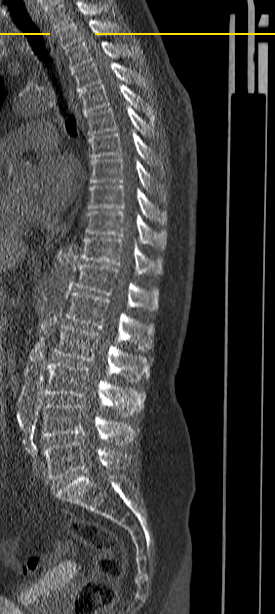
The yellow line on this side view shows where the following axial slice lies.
The slice is at T2.
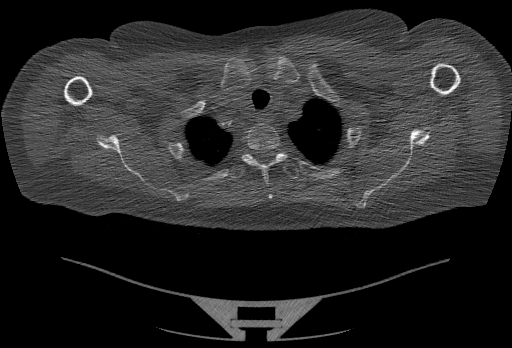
CT, axial slice, bone window.
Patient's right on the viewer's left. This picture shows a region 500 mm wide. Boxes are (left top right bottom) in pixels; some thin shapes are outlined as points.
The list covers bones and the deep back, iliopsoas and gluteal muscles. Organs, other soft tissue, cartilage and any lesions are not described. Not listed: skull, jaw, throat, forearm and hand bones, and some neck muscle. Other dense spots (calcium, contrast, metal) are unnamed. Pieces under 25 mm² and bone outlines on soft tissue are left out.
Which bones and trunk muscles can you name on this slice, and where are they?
The T2 vertebra is at (246 123 279 149) and outline 244,155 260,163 268,163 277,157 285,156 285,158 268,167 268,181 265,181 262,172 242,158. Part of T3: (284 164 298 175). The left 1st rib is at (308 63 337 105). Left 2nd rib at (346 128 360 147). Left 3rd rib at (298 162 337 177). Right 1st rib at (185 101 204 118). Right 2nd rib: (169 144 185 159). Right 3rd rib: (210 171 226 177). Sternum: (243 59 255 71). Left clavicle at (268 56 300 82). Right clavicle at (220 58 251 89). The left humerus is at (429 63 460 95). Right humerus: (63 75 92 106). The left scapula is at outline 421,126 430,128 429,136 423,146 418,145 413,148 408,164 399,171 408,157 409,134 411,130 and (357 174 395 206). The right scapula is at outline 100,133 117,135 125,162 144,181 124,166 115,151 106,150 98,144 96,138 and (160 188 187 200). The left deep back muscles are at (272 168 302 196). The right deep back muscles are at (229 166 261 198).